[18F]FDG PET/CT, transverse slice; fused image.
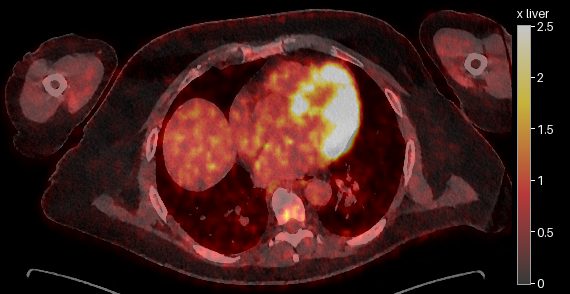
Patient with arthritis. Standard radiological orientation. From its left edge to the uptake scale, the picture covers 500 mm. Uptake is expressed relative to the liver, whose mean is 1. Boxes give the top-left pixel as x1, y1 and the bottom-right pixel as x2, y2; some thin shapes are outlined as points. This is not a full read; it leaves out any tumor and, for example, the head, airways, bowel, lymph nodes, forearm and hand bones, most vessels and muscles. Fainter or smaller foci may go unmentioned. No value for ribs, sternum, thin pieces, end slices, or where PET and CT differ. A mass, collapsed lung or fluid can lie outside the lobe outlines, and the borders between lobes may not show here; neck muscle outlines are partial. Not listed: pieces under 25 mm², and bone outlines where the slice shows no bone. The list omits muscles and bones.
Lower chest and upper abdomen.
[{"structure": "liver", "location": "x1=163 y1=98 x2=235 y2=191", "uptake": "mean uptake on this slice 1.0 times the whole liver's mean"}, {"structure": "left lower lobe", "location": "x1=319 y1=135 x2=404 y2=236", "uptake": "mean uptake 0.4 times the liver's"}, {"structure": "right lower lobe", "location": "x1=155 y1=132 x2=268 y2=254", "uptake": "mean uptake 0.4 times the liver's"}, {"structure": "right middle lobe", "location": "outline 259,59 263,59 260,67 237,89 226,114 208,97 195,94 179,102 164,121 178,92 198,75 210,68 223,69", "uptake": "mean uptake 0.2 times the liver's"}, {"structure": "left upper lobe", "location": "x1=344 y1=63 x2=401 y2=154", "uptake": "mean uptake 0.3 times the liver's"}, {"structure": "myocardium", "location": "outline 328,63 339,64 350,72 356,81 360,103 359,120 347,142 323,151 321,147 340,134 351,114 351,96 345,79 334,71 323,72 314,81 302,109 292,111 288,104 304,79 318,66", "uptake": "above 2.5 times the liver's mean, the top of the scale"}, {"structure": "left atrium", "location": "x1=255 y1=132 x2=319 y2=178", "uptake": "mean uptake 0.9 times the liver's"}, {"structure": "right atrium", "location": "x1=228 y1=95 x2=263 y2=154", "uptake": "mean uptake 0.9 times the liver's"}, {"structure": "left ventricle", "location": "x1=284 y1=72 x2=350 y2=148", "uptake": "mean uptake 1.9 times the liver's"}, {"structure": "right ventricle", "location": "x1=263 y1=63 x2=317 y2=103", "uptake": "mean uptake 0.9 times the liver's"}, {"structure": "aorta", "location": "x1=305 y1=178 x2=332 y2=205 and x1=253 y1=100 x2=278 y2=128", "uptake": "mean uptake 0.9 times the liver's"}]